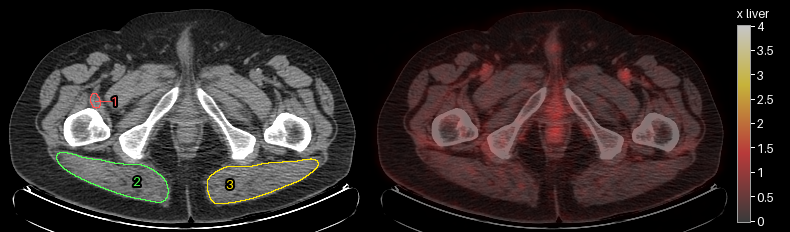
FDG PET/CT, axial view; CT on the left, PET fused with CT on the right.
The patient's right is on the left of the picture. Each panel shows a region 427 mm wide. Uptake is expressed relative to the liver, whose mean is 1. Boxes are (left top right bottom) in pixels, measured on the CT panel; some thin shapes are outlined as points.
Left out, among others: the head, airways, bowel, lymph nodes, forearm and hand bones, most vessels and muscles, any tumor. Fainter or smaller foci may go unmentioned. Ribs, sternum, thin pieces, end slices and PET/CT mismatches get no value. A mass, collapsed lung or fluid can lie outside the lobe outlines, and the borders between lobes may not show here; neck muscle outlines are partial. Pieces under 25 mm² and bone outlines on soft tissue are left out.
Pelvis.
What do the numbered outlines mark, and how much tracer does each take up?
1: right iliopsoas
2: right gluteus maximus, mean uptake 0.3 times the liver's
3: left gluteus maximus, mean uptake 0.3 times the liver's
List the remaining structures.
Left inferior pubic (ischiopubic) ramus and ischium: outline 197,88 213,100 232,126 254,137 252,150 244,158 232,157 233,152 226,135 202,106 196,94; mean uptake 0.3 times the liver's
Right inferior pubic (ischiopubic) ramus and ischium: outline 176,87 178,93 175,100 149,129 140,156 132,159 123,151 119,137 144,123 161,98; mean uptake 0.4 times the liver's
Left femur: (265 113 311 151); mean uptake 0.3 times the liver's
Right femur: (63 108 109 146); mean uptake 0.3 times the liver's